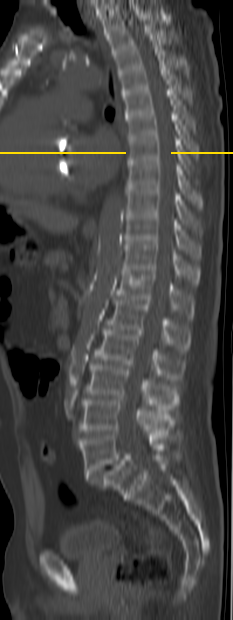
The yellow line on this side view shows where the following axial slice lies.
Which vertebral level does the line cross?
The line runs through the body of T7.
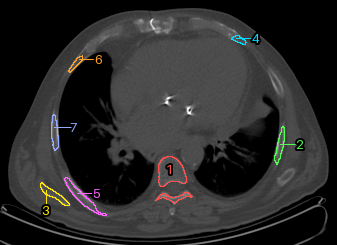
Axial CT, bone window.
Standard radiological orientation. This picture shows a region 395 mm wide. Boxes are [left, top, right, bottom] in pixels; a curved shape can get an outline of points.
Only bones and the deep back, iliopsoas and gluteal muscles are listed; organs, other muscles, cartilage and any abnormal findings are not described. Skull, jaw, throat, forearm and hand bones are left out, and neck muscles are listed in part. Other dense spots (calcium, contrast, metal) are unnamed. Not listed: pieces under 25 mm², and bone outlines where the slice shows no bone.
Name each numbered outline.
1: T7 vertebra
2: left 7th rib
3: right scapula
4: left 5th rib
5: right 7th rib
6: right 5th rib
7: right 6th rib
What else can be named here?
Part of T6: [170, 207, 174, 214]
Left 6th rib: [269, 70, 282, 96]
Sternum: [143, 21, 172, 32]
Left scapula: [277, 168, 294, 185]
Left deep back muscles: [178, 200, 209, 217]
Right deep back muscles: [142, 202, 168, 222]